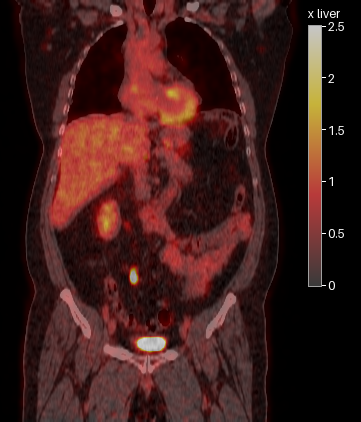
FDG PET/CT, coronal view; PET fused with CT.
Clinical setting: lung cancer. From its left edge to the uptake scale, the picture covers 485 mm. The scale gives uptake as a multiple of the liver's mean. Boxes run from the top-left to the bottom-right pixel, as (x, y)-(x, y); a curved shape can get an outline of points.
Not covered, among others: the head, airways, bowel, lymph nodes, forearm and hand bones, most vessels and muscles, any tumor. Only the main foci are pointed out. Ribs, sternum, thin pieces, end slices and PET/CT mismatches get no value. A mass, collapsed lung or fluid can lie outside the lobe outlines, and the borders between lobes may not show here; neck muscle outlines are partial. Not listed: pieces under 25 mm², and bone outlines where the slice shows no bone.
The plane lies in the middle of the trunk.
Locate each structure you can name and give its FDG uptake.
Outlined structures:
- Bladder: (131, 334)-(166, 349); peak above the display maximum of 2.5 x liver
- Right kidney: (97, 200)-(120, 240); about 1.2 x liver
- Liver: (53, 113)-(164, 230); mean uptake on this slice 1.0 times the whole liver's mean
- Lower lobe of the left lung: (199, 97)-(239, 112)
- Lower lobe of the right lung: outline (100, 106) (119, 106) (119, 108) (118, 112) (86, 112) (85, 115) (78, 115) (77, 118) (72, 118) (69, 121) (70, 113) (85, 113) (86, 109) (99, 109)
- Middle lobe of the right lung: (69, 75)-(122, 115); about 0.2 x liver
- Upper lobe of the left lung: (166, 19)-(235, 102); about 0.2 x liver
- Upper lobe of the right lung: (76, 25)-(126, 83); about 0.2 x liver
- Pancreas: (152, 147)-(191, 177) and (134, 169)-(149, 199); about 0.6 x liver
- Stomach with its contents: (160, 125)-(191, 149); about 0.7 x liver
- Left lobe of the thyroid: (154, 0)-(163, 12)
- Right lobe of the thyroid: (135, 0)-(142, 12)
- Heart muscle: outline (169, 81) (189, 81) (197, 94) (197, 105) (194, 112) (191, 112) (187, 118) (176, 118) (175, 121) (170, 121) (169, 118) (161, 118) (155, 108) (156, 103) (163, 113) (168, 113) (169, 116) (176, 116) (177, 113) (186, 113) (191, 105) (192, 97) (186, 87) (174, 87) (173, 90) (165, 90) (165, 84) (168, 84); about 0.7 x liver
- Right atrium: (117, 78)-(153, 115); about 0.8 x liver
- Left ventricle: (154, 88)-(191, 115); about 1.0 x liver
- Aorta: (126, 31)-(159, 93); about 0.8 x liver
- Left external iliac artery: (184, 319)-(189, 327)
- Right iliac artery: (103, 306)-(108, 321)
- Left external iliac or femoral vein: (179, 325)-(186, 340)
- Right external iliac vein: (108, 319)-(115, 333)
- IVC: (133, 116)-(142, 121)
- Portal or splenic vein: (111, 150)-(145, 168) and (160, 159)-(165, 165); about 1.0 x liver
- Pulmonary artery: (148, 53)-(162, 74); about 0.8 x liver
- Left gluteus minimus: (220, 309)-(234, 340)
- Right gluteus minimus: (61, 303)-(72, 330)
- Left iliopsoas muscle: (187, 297)-(223, 380); about 0.3 x liver
- Right iliopsoas muscle: (76, 300)-(106, 349) and (75, 356)-(90, 380); about 0.2 x liver
- Left iliac bone: outline (228, 294) (232, 294) (235, 297) (235, 302) (228, 306) (221, 324) (214, 327) (209, 337) (206, 337) (206, 328) (210, 322) (213, 322) (220, 315); about 0.4 x liver
- Left pubis: (148, 350)-(178, 371); about 0.5 x liver
- Right pubis: outline (105, 344) (108, 344) (109, 347) (122, 347) (123, 350) (128, 350) (132, 356) (145, 356) (145, 371) (141, 371) (133, 362) (129, 362) (128, 358) (118, 358) (117, 355) (110, 355) (109, 352) (104, 352); about 0.5 x liver
- Right iliac bone: outline (64, 288) (71, 294) (71, 299) (82, 318) (88, 322) (89, 337) (85, 337) (81, 325) (77, 324) (73, 318) (70, 306) (60, 296); about 0.5 x liver
- Left clavicle: (187, 3)-(197, 12)
- Right clavicle: (111, 6)-(120, 15)
- Right ribs: (112, 22)-(121, 27) and (97, 31)-(101, 40) and (84, 47)-(88, 52) and (78, 59)-(82, 68) and (70, 75)-(74, 83) and (68, 91)-(72, 96) and (64, 106)-(69, 115) and (59, 125)-(63, 133) and (58, 147)-(61, 155) and (51, 175)-(55, 180)
- Left ribs: (185, 19)-(194, 24) and (205, 28)-(210, 33) and (217, 41)-(222, 49) and (225, 56)-(229, 65) and (231, 72)-(236, 80) and (235, 88)-(239, 96) and (240, 103)-(244, 112) and (244, 125)-(249, 133) and (247, 147)-(249, 155) and (253, 178)-(257, 183)
Further areas of uptake in the abdomen or pelvis: (130, 269)-(136, 283); peak above the display maximum of 2.5 x liver.